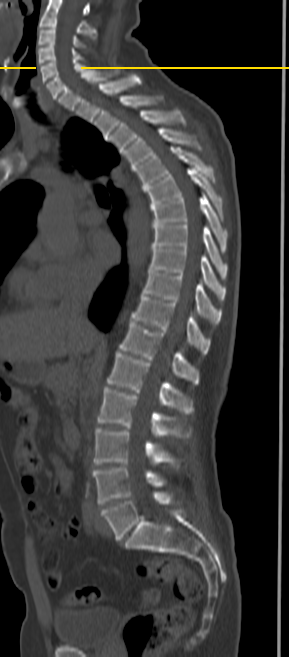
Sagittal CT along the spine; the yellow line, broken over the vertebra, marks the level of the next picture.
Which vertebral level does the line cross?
The line runs through the body of C5.
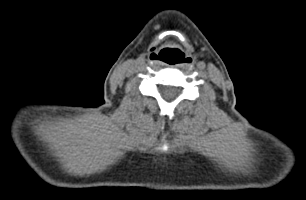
CT, axial slice, soft-tissue window.
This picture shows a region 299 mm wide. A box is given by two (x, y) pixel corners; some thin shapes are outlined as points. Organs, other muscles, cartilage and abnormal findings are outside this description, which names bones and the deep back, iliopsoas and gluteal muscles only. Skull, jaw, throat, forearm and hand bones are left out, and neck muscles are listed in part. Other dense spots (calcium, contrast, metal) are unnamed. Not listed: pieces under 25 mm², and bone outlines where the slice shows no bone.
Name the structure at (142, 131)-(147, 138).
Right deep back muscles (part).
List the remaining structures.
C5 vertebra: outline (149, 68) (153, 71) (178, 70) (186, 76) (196, 73) (184, 80) (188, 84) (194, 80) (203, 81) (193, 86) (198, 95) (182, 98) (171, 108) (171, 117) (162, 113) (163, 105) (157, 98) (141, 90) (144, 80) (139, 75) (155, 75)